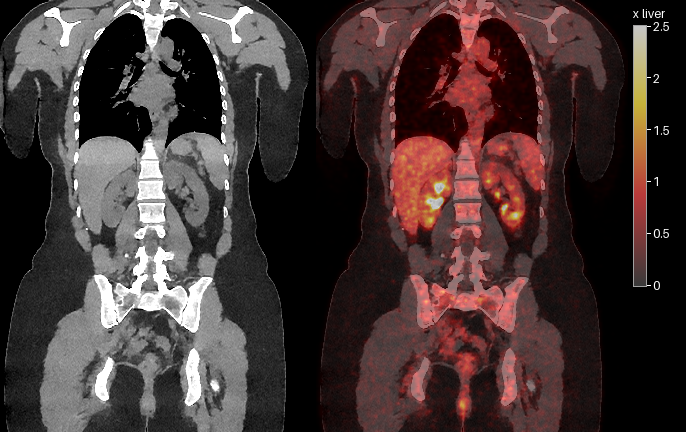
18F-FDG PET/CT, coronal reformat; left: CT; right: fused PET/CT.
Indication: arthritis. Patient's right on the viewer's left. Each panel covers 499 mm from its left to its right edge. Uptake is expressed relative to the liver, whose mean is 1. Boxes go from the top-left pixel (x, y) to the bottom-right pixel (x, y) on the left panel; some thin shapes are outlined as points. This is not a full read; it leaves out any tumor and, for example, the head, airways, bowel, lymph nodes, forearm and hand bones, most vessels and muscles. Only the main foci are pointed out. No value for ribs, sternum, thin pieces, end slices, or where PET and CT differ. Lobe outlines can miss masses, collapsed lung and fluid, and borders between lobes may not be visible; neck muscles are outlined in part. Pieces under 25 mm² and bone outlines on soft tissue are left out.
The plane lies in the middle of the trunk.
The right adrenal is at (132, 160) to (134, 166). Left kidney (168, 160) to (209, 225): about 1.1 x liver. Right kidney at (101, 169) to (134, 226). The liver is at (77, 136) to (134, 232), here 1.0 times the whole liver's mean. The lower lobe of the left lung is at (166, 87) to (221, 144), about 0.2 x liver. The lower lobe of the right lung is at (79, 77) to (148, 150), about 0.2 x liver. The middle lobe of the right lung is at (89, 79) to (112, 84). The upper lobe of the left lung is at (161, 17) to (220, 98), about 0.2 x liver. Upper lobe of the right lung, (80, 12) to (144, 80), about 0.2 x liver. Spleen, outline (190, 132) (204, 132) (215, 137) (219, 142) (221, 153) (223, 154) (224, 169) (221, 189) (210, 180) (205, 160) (200, 150) (196, 148) (195, 139) (189, 139) (185, 136) (174, 143) (175, 140), about 0.8 x liver. Stomach with its contents, (171, 137) to (191, 154), about 1.0 x liver. The left atrium is at (135, 79) to (162, 103). Aorta (154, 115) to (167, 151) and (159, 40) to (173, 58): about 0.8 x liver. The pulmonary artery is at (168, 59) to (179, 69). Left gluteus maximus (210, 320) to (245, 431): about 0.2 x liver. Right gluteus maximus (48, 310) to (93, 431): about 0.2 x liver. The left gluteus medius is at (200, 286) to (221, 350) and (218, 365) to (222, 374), about 0.2 x liver. The right gluteus medius is at (84, 278) to (100, 331), about 0.2 x liver. Left psoas muscle (165, 201) to (189, 260): about 0.1 x liver. The right psoas muscle is at (116, 200) to (135, 244), about 0.1 x liver. Left iliac bone (180, 276) to (211, 331): about 0.7 x liver. Left pelvic bone, (185, 348) to (200, 405), about 0.6 x liver. Right iliac bone, (94, 273) to (117, 327), about 0.6 x liver. Right pelvic bone (95, 357) to (112, 400): about 0.5 x liver. Sacrum (114, 283) to (186, 322): about 0.7 x liver. The left femur is at (212, 381) to (217, 389). Left scapula, outline (239, 6) (249, 6) (251, 10) (244, 13) (235, 22) (235, 33) (240, 39) (238, 43) (234, 43) (230, 25) (225, 20) (208, 14) (218, 17) (231, 17) (236, 13), about 0.4 x liver. Right scapula outline (52, 6) (57, 7) (63, 19) (67, 21) (79, 20) (71, 26) (66, 45) (61, 45) (60, 43) (63, 34) (61, 22) (56, 16) (44, 14) (44, 11): about 0.4 x liver. Vertebrae (parts of 11 levels), (133, 0) to (148, 5) and (160, 1) to (177, 8) and (143, 9) to (164, 28) and (144, 27) to (159, 40) and (147, 42) to (154, 46) and (141, 142) to (155, 158) and (138, 160) to (160, 176) and (136, 180) to (164, 198) and (138, 202) to (164, 220) and (152, 225) to (165, 236) and (133, 227) to (144, 237) and (135, 246) to (146, 271) and (154, 246) to (173, 271) and (124, 253) to (127, 256) and (133, 265) to (137, 272) and (152, 265) to (172, 282) and (136, 273) to (146, 284), about 0.7 x liver. Right ribs: (115, 2) to (129, 14) and (130, 11) to (142, 18) and (94, 27) to (104, 39) and (83, 49) to (89, 59) and (77, 67) to (82, 75) and (74, 82) to (78, 89) and (73, 97) to (78, 105) and (74, 112) to (79, 120) and (75, 130) to (78, 139) and (74, 152) to (76, 163) and (74, 180) to (76, 190) and (77, 207) to (79, 216). The left ribs are at (180, 7) to (187, 14) and (165, 14) to (173, 20) and (202, 34) to (208, 43) and (213, 55) to (217, 63) and (216, 71) to (221, 80) and (220, 86) to (224, 94) and (222, 101) to (226, 109) and (221, 115) to (225, 124) and (221, 132) to (224, 143) and (224, 155) to (228, 165) and (225, 180) to (228, 189) and (223, 207) to (227, 217).
On PET there is increased uptake at (186, 205) to (190, 210) and (197, 212) to (201, 217), in or next to the left kidney (brightest of these: peak above the display maximum of 2.5 x liver). On PET there is increased uptake at (110, 197) to (126, 209) and (118, 182) to (128, 193), in or next to the right kidney (brightest of these: peak above the display maximum of 2.5 x liver).